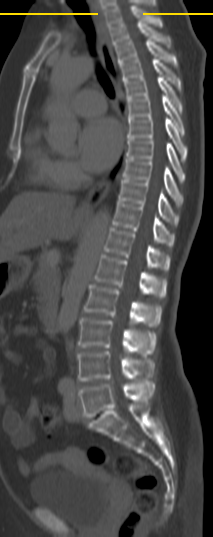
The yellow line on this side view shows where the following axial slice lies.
The slice is at T1.
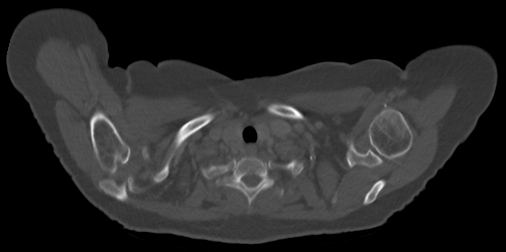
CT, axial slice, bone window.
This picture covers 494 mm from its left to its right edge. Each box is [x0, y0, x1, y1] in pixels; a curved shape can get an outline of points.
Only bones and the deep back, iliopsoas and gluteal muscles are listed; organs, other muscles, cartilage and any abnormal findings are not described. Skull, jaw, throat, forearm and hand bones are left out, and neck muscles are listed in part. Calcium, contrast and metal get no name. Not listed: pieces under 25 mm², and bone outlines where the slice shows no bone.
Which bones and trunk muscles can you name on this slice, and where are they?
| Structure | Location |
|---|---|
| T1 vertebra | [215, 159, 274, 202] |
| left 1st rib | [284, 161, 302, 174] |
| right 1st rib | [203, 165, 230, 177] |
| left clavicle | [268, 104, 304, 119] |
| right clavicle | outline 206,114 215,116 175,150 164,178 153,182 139,176 161,168 173,150 178,131 189,121 and [128, 173, 139, 190] |
| left humerus | [369, 108, 412, 159] |
| right humerus | [90, 110, 130, 175] |
| left scapula | [347, 142, 383, 167] and [364, 180, 385, 204] |
| right scapula | [100, 174, 129, 201] and [143, 148, 148, 159] |
| left deep back muscles | [255, 191, 283, 213] |
| right deep back muscles | [215, 189, 245, 211] |